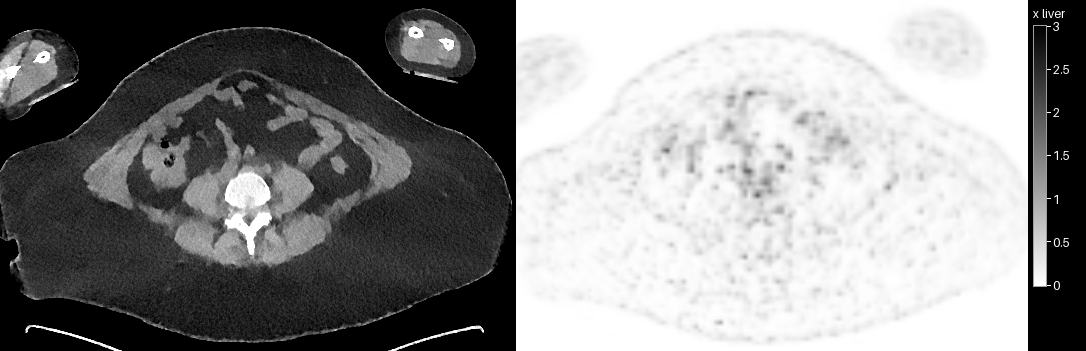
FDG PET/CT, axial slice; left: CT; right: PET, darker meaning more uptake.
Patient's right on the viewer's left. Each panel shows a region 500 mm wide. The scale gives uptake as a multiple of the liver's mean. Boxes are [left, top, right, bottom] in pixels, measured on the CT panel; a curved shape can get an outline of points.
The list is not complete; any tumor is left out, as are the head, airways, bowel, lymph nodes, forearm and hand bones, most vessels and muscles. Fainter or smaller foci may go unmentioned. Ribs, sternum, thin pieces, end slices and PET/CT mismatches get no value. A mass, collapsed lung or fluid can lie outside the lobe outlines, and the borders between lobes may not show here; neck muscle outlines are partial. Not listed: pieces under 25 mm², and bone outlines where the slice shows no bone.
Abdominal level.
[{"structure": "left iliac artery", "location": "[263, 164, 271, 173]"}, {"structure": "right iliac artery", "location": "[221, 161, 236, 169]"}, {"structure": "left iliac vein", "location": "[241, 165, 263, 173]"}, {"structure": "right iliac vein", "location": "[217, 170, 233, 183]"}, {"structure": "left deep back muscles", "location": "[258, 219, 323, 263]", "uptake": "mean uptake 0.2 times the liver's"}, {"structure": "right deep back muscles", "location": "[177, 225, 245, 263]", "uptake": "mean uptake 0.2 times the liver's"}, {"structure": "left psoas", "location": "[274, 167, 310, 207]", "uptake": "mean uptake 0.2 times the liver's"}, {"structure": "right psoas", "location": "[184, 174, 220, 212]", "uptake": "mean uptake 0.2 times the liver's"}, {"structure": "vertebra", "location": "[226, 173, 269, 206] and outline 258,215 268,219 268,225 261,226 252,236 254,249 250,254 245,236 237,229 229,228 227,224 233,216 238,216 249,227", "uptake": "mean uptake 0.7 times the liver's"}]